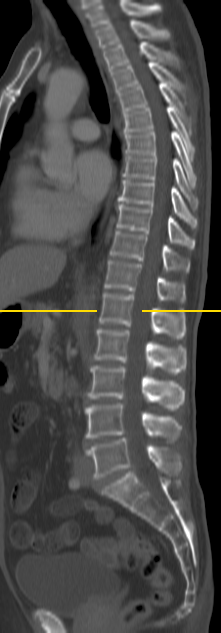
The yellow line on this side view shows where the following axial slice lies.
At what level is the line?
The slice is at L1.
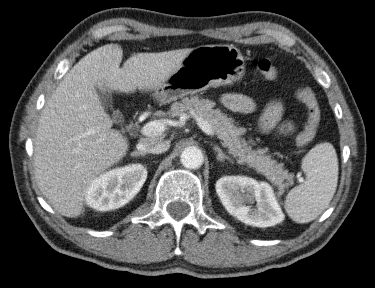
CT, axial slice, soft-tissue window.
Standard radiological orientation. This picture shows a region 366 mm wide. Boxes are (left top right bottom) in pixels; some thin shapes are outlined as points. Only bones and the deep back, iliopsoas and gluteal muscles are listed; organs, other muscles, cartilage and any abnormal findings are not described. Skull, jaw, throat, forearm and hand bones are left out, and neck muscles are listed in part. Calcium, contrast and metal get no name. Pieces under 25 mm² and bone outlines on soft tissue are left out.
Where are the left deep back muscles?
At (184 231 257 264).
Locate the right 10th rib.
At (27 139 31 155).
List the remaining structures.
Left 12th rib: (250 240 277 244)
Left 11th rib: (319 208 332 221)
Right 8th rib: (55 62 66 78)
Left 9th rib: (335 105 341 118)
Right 9th rib: (38 96 43 108)
Right deep back muscles: (96 228 172 258)
Left 8th rib: (319 71 329 87)
Right 11th rib: (39 199 54 213)
Right 12th rib: (90 231 112 236)
Left 10th rib: (344 146 348 162)
L1 vertebra: outline 172,171 188,171 197,177 204,215 223,227 207,227 199,233 192,222 184,221 178,236 171,221 162,222 155,228 146,222 132,221 152,212 159,180